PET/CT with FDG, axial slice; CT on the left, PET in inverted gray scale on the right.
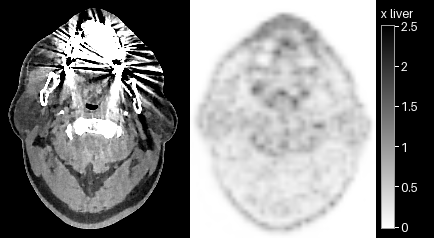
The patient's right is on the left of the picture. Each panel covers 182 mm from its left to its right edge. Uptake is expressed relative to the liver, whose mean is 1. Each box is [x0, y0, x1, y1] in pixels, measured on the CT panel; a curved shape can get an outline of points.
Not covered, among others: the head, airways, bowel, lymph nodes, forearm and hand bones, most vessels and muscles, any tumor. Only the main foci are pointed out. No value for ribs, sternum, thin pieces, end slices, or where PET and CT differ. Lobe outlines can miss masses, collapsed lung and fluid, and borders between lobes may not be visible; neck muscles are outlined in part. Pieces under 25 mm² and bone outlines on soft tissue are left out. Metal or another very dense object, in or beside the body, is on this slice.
Level of the upper cervical spine.
On this slice:
Cervical vertebra: [69, 116, 119, 140]; about 0.5 x liver